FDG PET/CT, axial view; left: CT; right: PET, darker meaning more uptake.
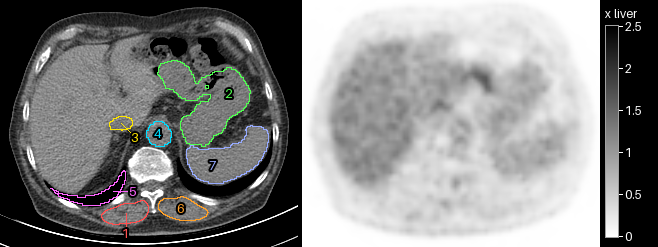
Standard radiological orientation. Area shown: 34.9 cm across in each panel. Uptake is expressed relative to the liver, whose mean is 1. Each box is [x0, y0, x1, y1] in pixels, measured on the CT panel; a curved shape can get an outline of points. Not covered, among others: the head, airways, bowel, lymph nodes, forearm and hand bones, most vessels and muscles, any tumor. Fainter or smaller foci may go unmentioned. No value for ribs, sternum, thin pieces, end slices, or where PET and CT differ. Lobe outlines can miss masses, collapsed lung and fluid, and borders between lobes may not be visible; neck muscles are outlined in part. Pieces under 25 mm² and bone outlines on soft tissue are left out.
Level of the lung bases and upper abdomen.
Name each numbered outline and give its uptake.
1: right deep back muscles, mean uptake 0.5 times the liver's
2: stomach, mean uptake 0.9 times the liver's
3: inferior vena cava, mean uptake 0.7 times the liver's
4: aorta, mean uptake 0.8 times the liver's
5: right lower lobe
6: left deep back muscles, mean uptake 0.5 times the liver's
7: spleen, mean uptake 0.8 times the liver's
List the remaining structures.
Right adrenal gland: [113, 134, 118, 139]
Liver: [31, 35, 164, 192]; mean uptake on this slice 1.0 times the whole liver's mean
Left lower lobe: outline 271,148 266,166 249,184 236,192 195,192 183,183 178,171 179,163 182,170 195,181 220,188 252,174 262,164
Portal and splenic vein: [112, 83, 118, 92]
Vertebrae (parts of two levels): [130, 147, 169, 166] and [132, 173, 170, 182] and [141, 190, 162, 211]
Right ribs: [36, 50, 48, 71] and [23, 102, 28, 120] and [27, 147, 34, 167] and [111, 194, 124, 203] and [58, 198, 77, 208]
Left ribs: [265, 83, 271, 98] and [273, 124, 278, 140] and [251, 172, 267, 188] and [192, 195, 217, 204]